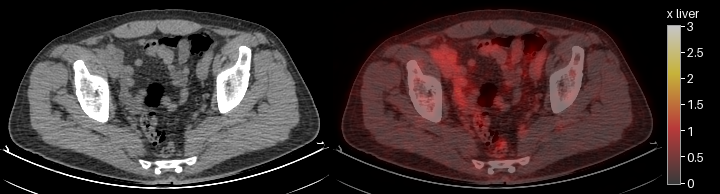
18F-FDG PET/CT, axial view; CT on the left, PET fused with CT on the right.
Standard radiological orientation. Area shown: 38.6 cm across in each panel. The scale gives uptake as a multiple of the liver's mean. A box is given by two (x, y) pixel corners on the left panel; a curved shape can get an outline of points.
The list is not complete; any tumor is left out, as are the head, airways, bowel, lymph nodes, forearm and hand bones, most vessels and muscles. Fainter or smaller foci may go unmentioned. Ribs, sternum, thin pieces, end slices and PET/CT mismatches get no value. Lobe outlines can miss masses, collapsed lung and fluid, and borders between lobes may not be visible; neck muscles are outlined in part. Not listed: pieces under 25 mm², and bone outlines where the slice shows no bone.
The slice passes through the pelvis.
Left iliac artery at (204, 51)-(212, 61). Right external iliac or femoral artery: (98, 50)-(107, 58). Left external iliac vein at (196, 58)-(209, 79). The right iliac vein is at (108, 60)-(118, 78). Left gluteus maximus (200, 117)-(294, 167): mean uptake 0.2 times the liver's. Right gluteus maximus outline (35, 121) (52, 128) (86, 131) (111, 141) (122, 148) (138, 168) (135, 171) (125, 170) (100, 158) (51, 144) (39, 135): mean uptake 0.3 times the liver's. Left gluteus medius (238, 60)-(295, 122): mean uptake 0.3 times the liver's. Right gluteus medius, (29, 73)-(65, 127), mean uptake 0.3 times the liver's. Left gluteus minimus, (242, 53)-(266, 108), mean uptake 0.2 times the liver's. The right gluteus minimus is at (52, 67)-(84, 116), mean uptake 0.3 times the liver's. Left iliopsoas, (212, 34)-(256, 72), mean uptake 0.3 times the liver's. Right iliopsoas (63, 46)-(106, 77): mean uptake 0.4 times the liver's. The left ilium is at (217, 46)-(250, 112), mean uptake 0.3 times the liver's. Right ilium (74, 61)-(108, 122): mean uptake 0.5 times the liver's. The sacrum is at (153, 157)-(195, 173) and (140, 160)-(151, 167).